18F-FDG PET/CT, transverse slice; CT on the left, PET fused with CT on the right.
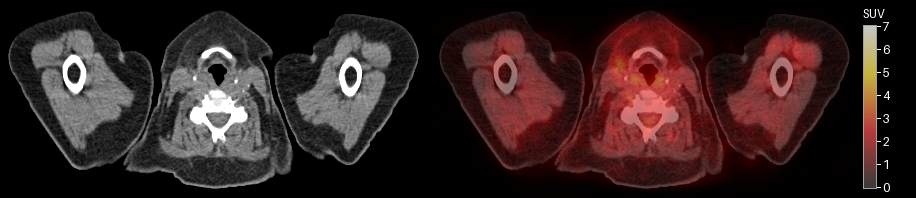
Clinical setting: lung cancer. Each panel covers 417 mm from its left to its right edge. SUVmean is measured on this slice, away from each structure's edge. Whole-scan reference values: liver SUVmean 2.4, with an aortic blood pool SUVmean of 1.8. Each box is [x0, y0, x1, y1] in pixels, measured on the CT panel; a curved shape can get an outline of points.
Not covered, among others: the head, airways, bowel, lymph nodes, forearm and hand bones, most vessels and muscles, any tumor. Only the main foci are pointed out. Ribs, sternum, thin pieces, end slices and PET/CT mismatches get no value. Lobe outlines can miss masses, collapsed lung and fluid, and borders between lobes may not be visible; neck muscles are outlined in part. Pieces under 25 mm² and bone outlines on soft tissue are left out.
Middle of the neck.
Left humerus [339, 57, 361, 96]: SUVmean about 1.1. The right humerus is at [63, 55, 85, 93], SUVmean about 0.9. Cervical vertebrae (parts of two levels), [210, 90, 224, 96] and [191, 97, 245, 140], SUVmean about 1.7.